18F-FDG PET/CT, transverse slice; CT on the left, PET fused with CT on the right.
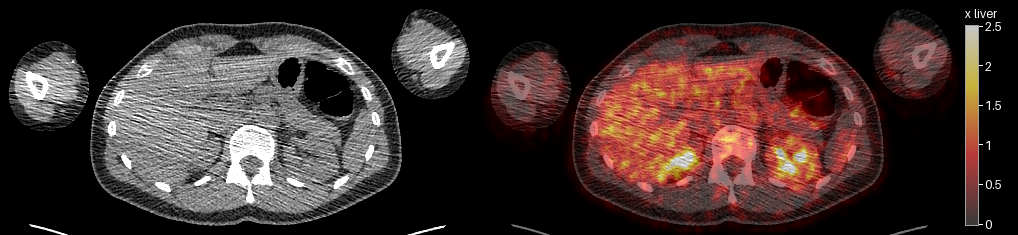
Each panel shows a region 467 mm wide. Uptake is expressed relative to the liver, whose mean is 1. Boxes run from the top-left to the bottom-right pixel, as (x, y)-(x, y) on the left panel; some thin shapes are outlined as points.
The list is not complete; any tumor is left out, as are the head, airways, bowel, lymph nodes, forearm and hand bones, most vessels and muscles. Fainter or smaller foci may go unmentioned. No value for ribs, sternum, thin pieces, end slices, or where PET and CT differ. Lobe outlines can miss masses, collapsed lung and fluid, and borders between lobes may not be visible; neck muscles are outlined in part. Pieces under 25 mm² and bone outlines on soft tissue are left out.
Abdomen.
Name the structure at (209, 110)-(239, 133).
Inferior vena cava, mean uptake 0.7 times the liver's.
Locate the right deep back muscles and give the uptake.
At (180, 181)-(244, 208); mean uptake 0.2 times the liver's.
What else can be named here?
Right humerus: (26, 71)-(48, 99); mean uptake 0.3 times the liver's
Right ribs: (139, 64)-(150, 74) and (114, 91)-(122, 103) and (108, 121)-(115, 134) and (122, 155)-(130, 168) and (194, 177)-(209, 185) and (156, 183)-(169, 191)
Pancreas: outline (277, 94) (297, 100) (310, 113) (334, 123) (340, 131) (339, 144) (313, 130) (290, 124); mean uptake 0.6 times the liver's
Stomach: (272, 57)-(305, 99); mean uptake 0.3 times the liver's
Left kidney: (283, 134)-(337, 179); mean uptake 1.5 times the liver's
Left adrenal gland: (284, 122)-(291, 127)
Vertebrae (parts of two levels): (226, 124)-(273, 185) and (236, 172)-(249, 185) and (253, 174)-(264, 184) and (246, 188)-(252, 200); mean uptake 1.0 times the liver's
Left humerus: (430, 42)-(453, 68); mean uptake 0.3 times the liver's
Liver: (117, 56)-(285, 184); here 1.0 times the whole liver's mean
Spleen: (341, 110)-(371, 170)
Right kidney: (203, 142)-(217, 158)
Left deep back muscles: (257, 181)-(319, 210); mean uptake 0.2 times the liver's
Aorta: (254, 106)-(276, 125); mean uptake 1.0 times the liver's
Left ribs: (337, 58)-(352, 73) and (362, 88)-(370, 99) and (373, 112)-(378, 123) and (367, 146)-(373, 159) and (334, 177)-(347, 187) and (287, 178)-(302, 187)
Increased uptake in or close to the left kidney lies at (294, 148)-(313, 173) and (312, 150)-(324, 162); brightest of these: peak above 2.5 times the liver's mean, the top of the scale. On PET there is increased uptake at (183, 151)-(211, 170), in or next to the right kidney (peak above 2.5 times the liver's mean, the top of the scale).